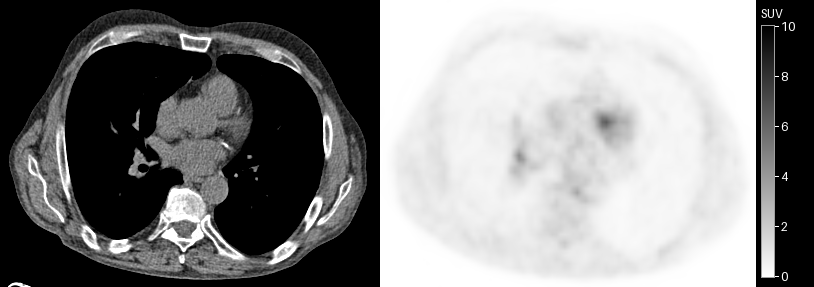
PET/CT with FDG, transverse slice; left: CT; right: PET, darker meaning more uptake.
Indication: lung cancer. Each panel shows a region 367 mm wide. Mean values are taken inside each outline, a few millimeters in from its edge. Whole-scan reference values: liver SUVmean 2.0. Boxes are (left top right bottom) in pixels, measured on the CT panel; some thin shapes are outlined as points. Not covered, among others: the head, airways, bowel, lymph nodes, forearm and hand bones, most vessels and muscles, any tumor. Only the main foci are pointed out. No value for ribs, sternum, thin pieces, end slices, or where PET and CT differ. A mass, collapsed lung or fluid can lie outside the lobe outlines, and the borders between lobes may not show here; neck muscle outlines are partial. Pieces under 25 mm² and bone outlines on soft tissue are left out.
The slice passes through the chest.
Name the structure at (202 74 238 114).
Right ventricle, SUVmean 1.2, below the liver.
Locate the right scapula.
Outline 29,157 35,160 38,172 45,182 47,201 59,212 62,220 46,203 42,182 29,171.
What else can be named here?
Left upper lobe: (218 55 323 159); SUVmean 0.4, well below the liver
Right upper lobe: (144 44 209 87); SUVmean 0.4, well below the liver
Left atrium: (170 138 221 171); SUVmean 1.5, below the liver
Myocardium: (221 111 254 137); peak SUV 6.3 in this picture
Sternum: (179 33 211 51)
Right middle lobe: (65 43 178 163); SUVmean 0.5, well below the liver
Left scapula: (318 180 351 223)
Left deep back muscles: (189 245 228 268); SUVmean 0.8
Left ribs: (282 58 300 73) and (323 115 331 157) and (304 198 320 231) and outline 208,216 215,232 241,257 233,258 218,249 203,229 and (267 243 295 264)
Left lower lobe: (215 152 322 253); SUVmean 0.4, well below the liver
Right atrium: (156 95 175 130); SUVmean 1.4, below the liver
Aorta: (176 98 212 134) and (201 175 228 203); SUVmean 1.4, below the liver
Right lower lobe: (69 154 181 239); SUVmean 0.6, well below the liver
Right ribs: (89 43 98 54) and (56 131 69 200) and (149 214 166 239) and (82 226 98 248) and (110 240 131 251)
Vertebrae (parts of three levels): (164 189 198 222) and (192 228 201 236) and (166 229 175 234) and (162 232 201 250) and (179 254 183 262)
Right deep back muscles: (139 243 177 265); SUVmean 1.0
There is a focus of increased uptake in the right lung field, in or next to the right middle lobe (peak SUV 4.4 in this picture), at (134 148 146 165).